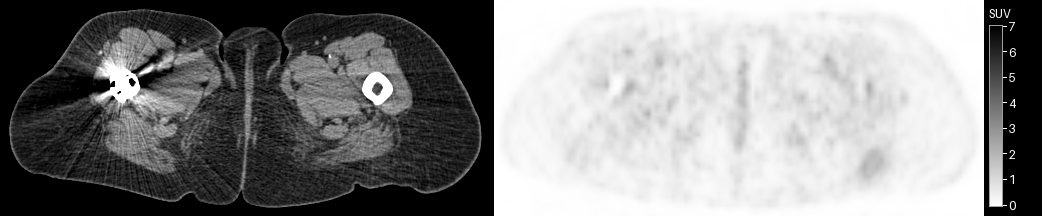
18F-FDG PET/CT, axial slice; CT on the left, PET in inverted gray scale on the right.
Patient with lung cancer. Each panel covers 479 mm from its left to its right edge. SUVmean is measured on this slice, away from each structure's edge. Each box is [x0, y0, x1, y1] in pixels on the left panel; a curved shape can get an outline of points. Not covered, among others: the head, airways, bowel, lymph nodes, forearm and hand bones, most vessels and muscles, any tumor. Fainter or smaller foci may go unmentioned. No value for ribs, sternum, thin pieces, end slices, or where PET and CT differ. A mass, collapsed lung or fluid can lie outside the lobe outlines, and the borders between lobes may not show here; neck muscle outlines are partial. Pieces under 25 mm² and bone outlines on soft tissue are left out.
Upper thighs.
Structures:
- Left gluteus maximus: [333, 120, 390, 159]; SUVmean 0.8
- Right gluteus maximus: [108, 115, 170, 170]; SUVmean 0.7
- Left femur: [362, 71, 392, 104]; SUVmean 1.2
- Right femur: [109, 67, 139, 102]; SUVmean 0.6